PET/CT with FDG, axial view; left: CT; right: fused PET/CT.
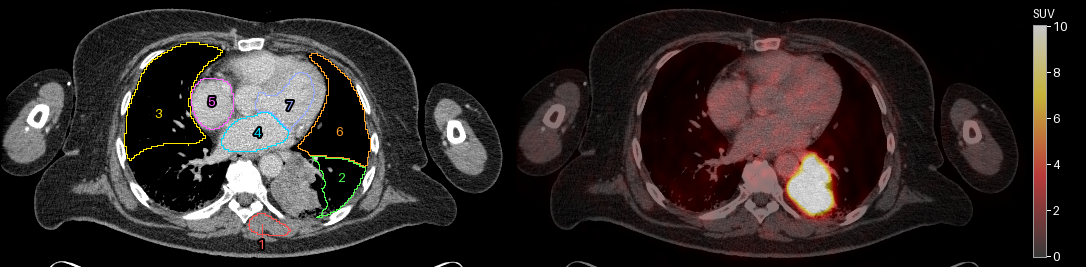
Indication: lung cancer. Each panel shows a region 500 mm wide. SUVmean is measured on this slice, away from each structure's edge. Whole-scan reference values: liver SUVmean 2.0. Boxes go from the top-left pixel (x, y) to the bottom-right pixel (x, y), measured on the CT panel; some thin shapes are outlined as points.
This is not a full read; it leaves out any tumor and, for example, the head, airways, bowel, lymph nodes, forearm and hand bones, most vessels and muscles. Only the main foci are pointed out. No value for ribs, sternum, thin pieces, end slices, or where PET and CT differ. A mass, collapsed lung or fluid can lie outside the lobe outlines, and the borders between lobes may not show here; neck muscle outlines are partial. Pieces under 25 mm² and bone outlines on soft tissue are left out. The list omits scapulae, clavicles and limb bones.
The slice passes through the chest.
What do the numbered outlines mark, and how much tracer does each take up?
1: left deep back muscles, SUVmean about 0.6
2: left lower lobe, SUVmean about 0.6, well below the liver
3: right middle lobe, SUVmean about 0.5, well below the liver
4: left atrium, SUVmean about 1.2, below the liver
5: right atrium, SUVmean about 1.3, below the liver
6: left upper lobe, SUVmean about 0.7, well below the liver
7: left ventricle, SUVmean about 1.3, below the liver
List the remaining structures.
Right lower lobe: (129, 138) to (230, 211); SUVmean about 0.9, below the liver
Myocardium: outline (295, 61) (314, 64) (322, 73) (327, 89) (325, 102) (313, 125) (299, 135) (289, 132) (314, 100) (311, 76) (307, 72) (295, 72) (276, 94) (266, 94) (258, 88) (258, 84); SUVmean about 1.1, below the liver
Right ventricle: (223, 50) to (296, 86); SUVmean about 1.2, below the liver
Aorta: (260, 153) to (282, 177) and (235, 87) to (253, 112); SUVmean about 1.5, below the liver
Right deep back muscles: (200, 210) to (239, 231); SUVmean about 0.5
Sternum: (238, 38) to (264, 50)
Vertebrae (parts of two levels): (228, 161) to (262, 195) and (229, 199) to (239, 206) and (251, 201) to (260, 208) and (229, 206) to (260, 222)
Right ribs: (141, 50) to (163, 68) and (121, 92) to (130, 112) and (117, 138) to (125, 168) and (131, 183) to (148, 206) and outline (227, 185) (230, 198) (214, 213) (194, 219) (183, 217) (215, 202) (223, 195)
Left ribs: (357, 84) to (370, 111) and (371, 133) to (377, 151) and (363, 167) to (374, 191) and (260, 190) to (285, 220) and (324, 206) to (350, 225)
An area of increased uptake lies in the chest, left of the midline, next to the left lower lobe and the aorta, covering (269, 150) to (320, 218); peak over SUV 10, where the scale ends.